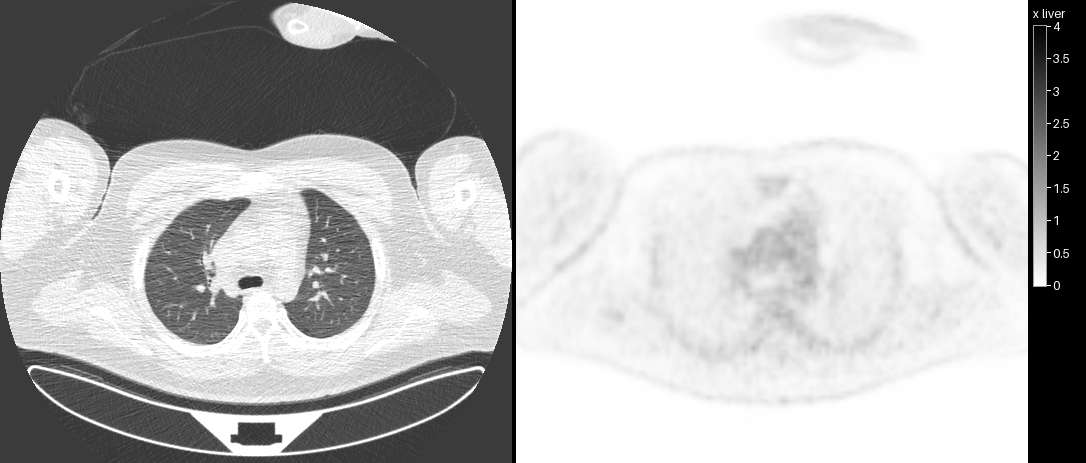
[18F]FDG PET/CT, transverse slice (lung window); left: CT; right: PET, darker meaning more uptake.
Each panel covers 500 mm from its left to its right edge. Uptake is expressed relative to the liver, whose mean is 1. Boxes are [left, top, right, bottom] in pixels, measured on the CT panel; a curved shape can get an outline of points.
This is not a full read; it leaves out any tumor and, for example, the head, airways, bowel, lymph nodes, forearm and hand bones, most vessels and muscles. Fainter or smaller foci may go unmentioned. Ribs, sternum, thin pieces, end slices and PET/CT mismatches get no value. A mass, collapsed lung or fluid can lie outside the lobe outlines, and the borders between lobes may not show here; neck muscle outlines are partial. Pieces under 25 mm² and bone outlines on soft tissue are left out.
Thoracic level.
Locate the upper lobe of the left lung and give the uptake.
At [282, 190, 374, 335]; about 0.3 x liver.
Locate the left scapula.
Outline 418,307 426,309 427,314 410,320 392,340 370,353 366,352 379,342 394,336 410,313.
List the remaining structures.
Left ribs: [372, 238, 384, 277] and outline 280,310 299,332 322,340 336,340 370,320 351,344 321,350 298,346 279,320
Upper lobe of the right lung: [146, 199, 249, 344]; about 0.3 x liver
Right paraspinal muscles: [229, 338, 259, 367]; about 0.3 x liver
Aorta: [273, 268, 297, 298] and [238, 234, 268, 261]; about 0.9 x liver
Right scapula: outline 97,306 107,309 117,328 137,345 147,349 149,354 128,341 109,320 92,313 91,308
Lower lobe of the left lung: [299, 329, 329, 338]
Sternum: [237, 173, 274, 194]
Pulmonary artery: [264, 221, 294, 267]; about 0.9 x liver
Left humerus: [454, 180, 475, 209]; about 0.3 x liver
Vertebrae (parts of two levels): [244, 311, 279, 333] and [232, 334, 245, 350] and [281, 334, 294, 345] and [258, 335, 268, 362]
Right ribs: [134, 238, 148, 287] and outline 242,313 244,324 229,350 189,356 167,344 166,338 195,348 217,344 235,328
Right humerus: [47, 170, 69, 201]; about 0.3 x liver
Left paraspinal muscles: [269, 338, 302, 365]; about 0.4 x liver